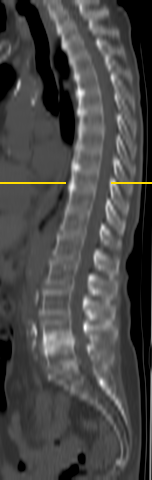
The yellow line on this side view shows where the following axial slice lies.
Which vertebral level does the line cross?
Level: T10.
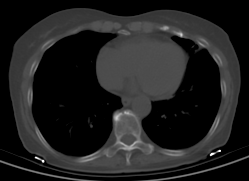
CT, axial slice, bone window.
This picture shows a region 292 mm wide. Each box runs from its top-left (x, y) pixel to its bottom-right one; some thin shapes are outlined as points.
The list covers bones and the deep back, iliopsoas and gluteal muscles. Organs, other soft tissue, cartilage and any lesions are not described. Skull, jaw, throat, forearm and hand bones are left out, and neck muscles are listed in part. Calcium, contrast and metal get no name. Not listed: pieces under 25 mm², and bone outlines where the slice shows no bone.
[{"structure": "part of T9", "location": "(126, 151) to (130, 163)"}, {"structure": "T10 vertebra", "location": "(106, 111) to (151, 156)"}, {"structure": "left 6th rib", "location": "(198, 39) to (208, 47)"}, {"structure": "left 7th rib", "location": "(213, 53) to (221, 65)"}, {"structure": "left 8th rib", "location": "(221, 80) to (225, 95)"}, {"structure": "left 9th rib", "location": "(209, 115) to (219, 136)"}, {"structure": "left 10th rib", "location": "(160, 150) to (183, 155)"}, {"structure": "right 6th rib", "location": "(42, 40) to (54, 50)"}, {"structure": "right 7th rib", "location": "(30, 61) to (37, 74)"}, {"structure": "right 8th rib", "location": "(28, 88) to (31, 105)"}, {"structure": "right 9th rib", "location": "(35, 126) to (52, 151)"}, {"structure": "right 10th rib", "location": "(78, 150) to (104, 161)"}, {"structure": "sternum", "location": "(123, 30) to (128, 34)"}, {"structure": "left deep back muscles", "location": "(132, 153) to (163, 165)"}, {"structure": "right deep back muscles", "location": "(98, 153) to (124, 166)"}]